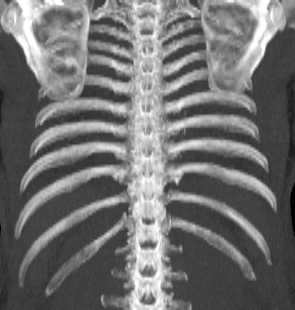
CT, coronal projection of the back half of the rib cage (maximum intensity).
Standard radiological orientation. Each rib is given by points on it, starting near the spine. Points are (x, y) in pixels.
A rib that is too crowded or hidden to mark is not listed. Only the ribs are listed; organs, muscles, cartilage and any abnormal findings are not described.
Right 1st rib: (98, 10)
Left 1st rib: (177, 6)
Left 2nd rib: (176, 16)
Right 3rd rib: (117, 33) (96, 29)
Left 3rd rib: (176, 29) (196, 23)
Right 4th rib: (118, 50) (97, 44)
Left 4th rib: (176, 45) (197, 39)
Right 5th rib: (118, 67) (97, 59)
Left 5th rib: (176, 65) (197, 55)
Right 6th rib: (117, 87) (97, 79)
Left 6th rib: (176, 84) (197, 75)
Right 7th rib: (116, 108) (95, 103) (75, 105)
Left 7th rib: (175, 105) (195, 98) (216, 99)
Right 8th rib: (117, 129) (96, 125) (75, 129)
Left 8th rib: (175, 127) (196, 120) (217, 121)
Right 9th rib: (117, 149) (96, 147) (75, 153)
Left 9th rib: (175, 148) (196, 144) (217, 147)
Right 10th rib: (117, 172) (96, 171) (76, 179)
Left 10th rib: (176, 172) (196, 167) (217, 171)
Right 11th rib: (117, 198) (97, 204) (76, 215)
Left 11th rib: (176, 195) (197, 198) (218, 205)
Right 12th rib: (118, 226) (97, 243) (76, 259)
Left 12th rib: (176, 221) (197, 229) (218, 241)